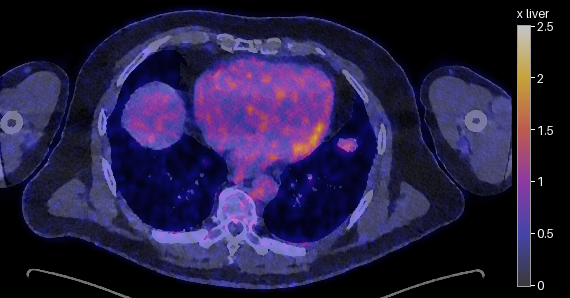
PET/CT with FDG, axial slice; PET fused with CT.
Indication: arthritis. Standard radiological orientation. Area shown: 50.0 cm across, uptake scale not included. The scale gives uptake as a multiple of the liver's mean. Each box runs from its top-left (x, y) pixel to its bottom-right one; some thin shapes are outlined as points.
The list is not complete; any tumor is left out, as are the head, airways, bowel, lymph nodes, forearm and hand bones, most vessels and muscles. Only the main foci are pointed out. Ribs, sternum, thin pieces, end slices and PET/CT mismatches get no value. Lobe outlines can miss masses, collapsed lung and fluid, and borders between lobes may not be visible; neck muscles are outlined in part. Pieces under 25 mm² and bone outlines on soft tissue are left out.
Level of the lung bases and upper abdomen.
| Structure | Location | Uptake |
|---|---|---|
| liver | (121, 81) to (185, 149) | here 0.8 times the whole liver's mean |
| left lower lobe | (264, 155) to (369, 241) | mean uptake 0.3 times the liver's |
| right lower lobe | (107, 124) to (226, 230) | mean uptake 0.3 times the liver's |
| right middle lobe | outline (163, 50) (172, 50) (180, 56) (175, 63) (177, 78) (169, 82) (150, 77) (135, 85) (120, 104) (119, 121) (107, 126) (127, 76) (144, 59) | - |
| left upper lobe | outline (358, 96) (363, 101) (375, 136) (375, 153) (370, 168) (350, 155) (313, 154) (351, 120) | mean uptake 0.3 times the liver's |
| myocardium | outline (312, 71) (327, 77) (333, 90) (330, 126) (313, 150) (288, 158) (283, 151) (307, 142) (320, 126) (328, 96) (323, 83) (319, 79) (309, 79) (301, 84) (268, 114) (262, 126) (258, 126) (257, 114) (271, 94) | mean uptake 1.2 times the liver's |
| left atrium | (235, 131) to (283, 166) | mean uptake 0.9 times the liver's |
| right atrium | (195, 80) to (254, 149) | mean uptake 0.8 times the liver's |
| left ventricle | (261, 80) to (327, 150) | mean uptake 0.9 times the liver's |
| right ventricle | (218, 60) to (311, 116) | mean uptake 0.9 times the liver's |
| aorta | (252, 175) to (278, 201) | mean uptake 0.9 times the liver's |
| left deep back muscles | (237, 247) to (285, 270) | mean uptake 0.3 times the liver's |
| right deep back muscles | (178, 244) to (225, 264) | mean uptake 0.3 times the liver's |
| left humerus | (465, 109) to (487, 131) | mean uptake 0.2 times the liver's |
| right humerus | (0, 110) to (22, 134) | mean uptake 0.2 times the liver's |
| sternum | (233, 39) to (257, 52) | - |
| vertebrae (parts of two levels) | (199, 188) to (268, 254) and (227, 242) to (237, 255) | mean uptake 0.6 times the liver's |
| right ribs | outline (159, 39) (163, 39) (163, 41) (157, 45) (156, 50) (138, 62) (125, 79) (117, 84) (127, 65) (130, 65) (132, 60) (152, 42) and (98, 110) to (105, 133) and (103, 159) to (116, 195) and (145, 227) to (208, 243) | - |
| left ribs | (343, 70) to (367, 101) and (378, 123) to (385, 153) and (348, 190) to (373, 227) and (260, 236) to (308, 255) | - |